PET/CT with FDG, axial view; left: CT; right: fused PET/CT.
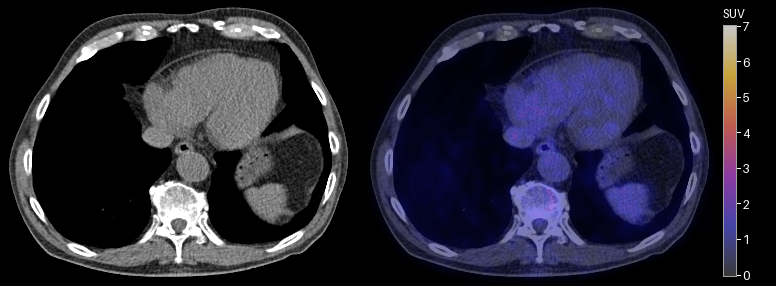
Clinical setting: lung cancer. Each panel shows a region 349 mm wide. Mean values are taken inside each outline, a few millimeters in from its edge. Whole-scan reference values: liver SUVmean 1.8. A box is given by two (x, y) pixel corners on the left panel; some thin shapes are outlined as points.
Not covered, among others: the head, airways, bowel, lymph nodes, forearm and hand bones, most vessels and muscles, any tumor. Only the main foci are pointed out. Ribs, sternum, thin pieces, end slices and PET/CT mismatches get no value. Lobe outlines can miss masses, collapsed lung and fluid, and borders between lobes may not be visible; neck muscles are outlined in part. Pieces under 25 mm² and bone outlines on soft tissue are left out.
Level of the lung bases and upper abdomen.
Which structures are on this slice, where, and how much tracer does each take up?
The lower lobe of the left lung is at outline (312, 96) (319, 100) (331, 153) (325, 189) (314, 215) (308, 223) (280, 238) (254, 243) (227, 239) (213, 226) (209, 212) (207, 194) (212, 186) (212, 174) (218, 169) (215, 154) (238, 154) (228, 175) (243, 206) (261, 224) (285, 227) (313, 201) (326, 167) (326, 153) (320, 137) (295, 119) (267, 132) (273, 120) (286, 109) (287, 100), mean SUV 0.3, well below the liver. The lower lobe of the right lung is at (32, 79)-(169, 247), mean SUV 0.4, well below the liver. The middle lobe of the right lung is at (56, 39)-(166, 95), mean SUV 0.2, well below the liver. The upper lobe of the left lung is at (281, 45)-(315, 99), mean SUV 0.2, well below the liver. The spleen is at (244, 183)-(288, 221), mean SUV 1.4, below the liver. Stomach with its contents, (236, 148)-(272, 186), mean SUV 0.8, below the liver. The heart muscle is at outline (255, 63) (266, 63) (274, 70) (280, 90) (277, 106) (257, 138) (243, 146) (221, 146) (207, 133) (207, 113) (233, 80), mean SUV 0.9, below the liver. The right atrium is at (149, 90)-(188, 132), mean SUV 1.5, below the liver. Left ventricle, (221, 71)-(272, 133), mean SUV 0.9, below the liver. The right ventricle is at (170, 54)-(257, 121), mean SUV 1.1, below the liver. The aorta is at (176, 151)-(208, 181), mean SUV 1.3, below the liver. IVC (143, 127)-(172, 147): mean SUV 1.4, below the liver. Left paraspinal muscles, (184, 240)-(243, 263), mean SUV 0.6. Right paraspinal muscles, (123, 240)-(172, 261), mean SUV 0.6. Vertebrae (parts of two levels), (155, 182)-(205, 243) and (161, 233)-(189, 261), mean SUV 1.3. The right ribs are at (36, 94)-(49, 118) and (24, 148)-(31, 172) and (30, 197)-(45, 221) and (138, 215)-(159, 243) and (67, 244)-(94, 255). Left ribs: (312, 80)-(325, 102) and (329, 131)-(337, 152) and (323, 173)-(335, 202) and (198, 212)-(223, 245) and (269, 230)-(303, 250).